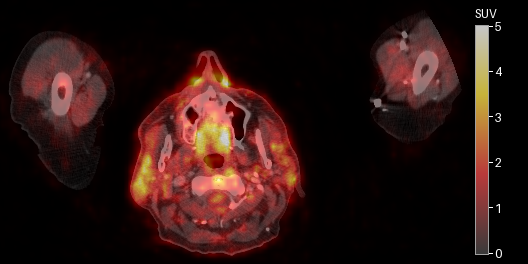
[18F]FDG PET/CT, transverse slice; PET fused with CT.
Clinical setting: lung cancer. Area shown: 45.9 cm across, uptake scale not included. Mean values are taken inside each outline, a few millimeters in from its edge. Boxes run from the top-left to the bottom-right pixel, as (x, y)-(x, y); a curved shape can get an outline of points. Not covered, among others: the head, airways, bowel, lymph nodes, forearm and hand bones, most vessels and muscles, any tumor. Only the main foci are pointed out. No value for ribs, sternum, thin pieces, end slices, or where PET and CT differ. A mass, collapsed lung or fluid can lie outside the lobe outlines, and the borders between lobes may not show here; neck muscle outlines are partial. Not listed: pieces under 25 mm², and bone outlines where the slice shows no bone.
Level of the upper cervical spine.
[{"structure": "left humerus", "location": "(411, 51)-(437, 96)", "uptake": "SUVmean 0.6"}, {"structure": "right humerus", "location": "(52, 73)-(72, 116)", "uptake": "SUVmean 1.1"}, {"structure": "cervical vertebrae (parts of two levels)", "location": "(193, 175)-(241, 194) and (239, 184)-(244, 193) and (230, 203)-(236, 208)", "uptake": "SUVmean 2.2"}]
A focus of increased uptake lies at the level of the upper neck, near the midline, in front of the spine, at (195, 121)-(230, 154); peak above SUV 5, the top of the scale. Focal uptake at the level of the upper neck, over 4 cm in front of the spine, near the midline, at (214, 75)-(230, 87): peak above SUV 5, the top of the scale. There is a focus of increased uptake at the level of the upper neck, far right of the midline (peak SUV 4.3 in this picture), at (133, 155)-(152, 194). Focal uptake at the level of the upper neck, over 4 cm in front of the spine, at (190, 77)-(202, 85): peak SUV 4.1 in this picture. There is a focus of increased uptake at the level of the upper neck, far left of the midline (peak SUV 3.6 in this picture), at (289, 175)-(295, 183). A focus of increased uptake lies at the level of the upper neck, near the midline, next to the spine, at (224, 169)-(233, 176); peak SUV 3.4 in this picture. At the edge of a vertebra, degenerative change or muscle can take up FDG; infection, inflammation or a tumor can look the same.